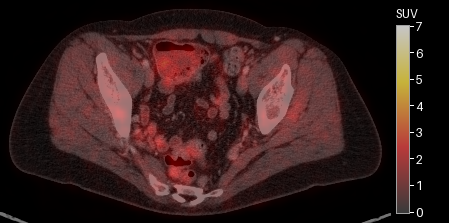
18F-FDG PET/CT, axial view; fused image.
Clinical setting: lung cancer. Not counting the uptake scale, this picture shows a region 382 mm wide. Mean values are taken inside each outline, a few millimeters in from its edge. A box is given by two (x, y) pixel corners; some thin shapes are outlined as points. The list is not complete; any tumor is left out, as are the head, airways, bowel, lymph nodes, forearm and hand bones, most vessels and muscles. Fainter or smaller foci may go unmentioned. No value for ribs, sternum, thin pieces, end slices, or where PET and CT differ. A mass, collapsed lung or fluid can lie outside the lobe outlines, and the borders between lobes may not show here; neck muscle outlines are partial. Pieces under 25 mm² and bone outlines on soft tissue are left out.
Pelvis.
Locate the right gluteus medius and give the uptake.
Outline (68, 52) (75, 58) (75, 77) (81, 92) (103, 116) (114, 140) (99, 137) (56, 109) (59, 65) (62, 56); SUVmean 0.9.
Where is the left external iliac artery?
At (242, 65)-(248, 74).
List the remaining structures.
Right gluteus maximus: outline (55, 112) (132, 165) (148, 181) (151, 194) (136, 188) (111, 169) (62, 148) (52, 132); SUVmean 0.7
Right gluteus minimus: (79, 49)-(107, 112); SUVmean 0.9
Left gluteus minimus: (284, 64)-(306, 124); SUVmean 1.5
Right iliopsoas: (95, 38)-(141, 92); SUVmean 0.8
Right ilium: (96, 53)-(131, 141) and (129, 144)-(134, 152); SUVmean 1.2
Left iliopsoas: (247, 44)-(296, 92); SUVmean 0.9
Right external iliac vein: (144, 69)-(154, 88)
Left external iliac vein: (236, 75)-(248, 94)
Left ilium and acetabulum: (256, 64)-(292, 134); SUVmean 1.2
Left gluteus maximus: outline (336, 119) (341, 135) (337, 151) (290, 164) (248, 189) (233, 191) (233, 182) (262, 156) (317, 135); SUVmean 0.7
Left gluteus medius: (272, 62)-(335, 143); SUVmean 0.8
Sacrum: (172, 184)-(221, 205) and (149, 173)-(171, 194)
Right external iliac artery: (142, 59)-(149, 68)